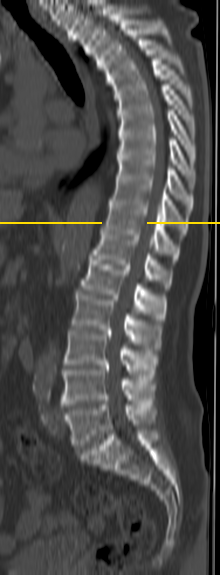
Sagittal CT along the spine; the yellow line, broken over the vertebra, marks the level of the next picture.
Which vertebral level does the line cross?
The line runs through the body of T11.
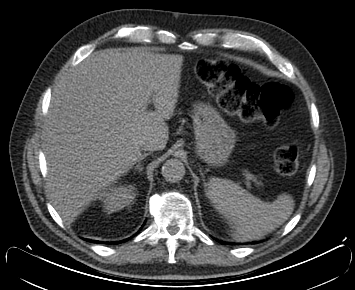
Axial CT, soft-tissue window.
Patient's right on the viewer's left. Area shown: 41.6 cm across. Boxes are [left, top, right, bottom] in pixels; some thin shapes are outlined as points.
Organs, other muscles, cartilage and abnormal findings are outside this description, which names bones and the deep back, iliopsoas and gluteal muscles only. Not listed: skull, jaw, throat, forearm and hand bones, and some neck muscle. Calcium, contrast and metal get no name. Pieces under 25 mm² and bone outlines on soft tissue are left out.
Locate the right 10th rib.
At [92, 246, 113, 254].
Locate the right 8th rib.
At [40, 153, 45, 175].
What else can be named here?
Part of T10: [167, 241, 177, 261]
Right 7th rib: [43, 89, 49, 112]
Left deep back muscles: [177, 245, 229, 264]
Right deep back muscles: [119, 244, 166, 261]
Left 9th rib: [283, 216, 299, 235]
Sternum: [180, 43, 192, 48]
Left 10th rib: [231, 249, 252, 256]
Left 7th rib: [312, 105, 318, 126]
Left 8th rib: [308, 166, 315, 185]
Right 6th rib: [73, 51, 84, 64]
Left 11th rib: [193, 227, 212, 244]
Right 11th rib: [134, 224, 154, 241]
Right 9th rib: [48, 205, 62, 226]
T11 vertebra: [146, 193, 194, 244]